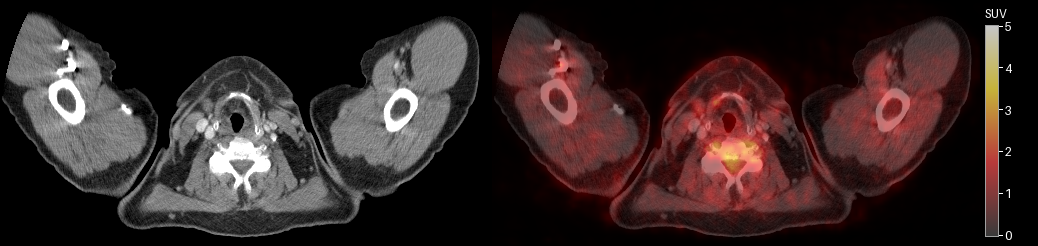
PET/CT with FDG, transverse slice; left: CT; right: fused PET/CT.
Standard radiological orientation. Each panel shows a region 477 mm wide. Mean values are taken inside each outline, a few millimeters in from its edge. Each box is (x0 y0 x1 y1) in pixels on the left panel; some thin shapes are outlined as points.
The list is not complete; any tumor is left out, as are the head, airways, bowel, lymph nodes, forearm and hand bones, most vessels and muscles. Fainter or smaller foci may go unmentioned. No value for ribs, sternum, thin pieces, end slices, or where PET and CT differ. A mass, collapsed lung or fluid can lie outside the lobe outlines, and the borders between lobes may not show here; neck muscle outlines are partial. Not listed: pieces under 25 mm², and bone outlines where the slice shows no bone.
Level of the middle cervical spine.
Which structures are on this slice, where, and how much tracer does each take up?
Anatomy and uptake:
- Left paraspinal muscles (part): (254 178 270 195)
- Left humerus: (384 87 417 131); mean SUV 1.2
- Right humerus: (48 69 84 123); mean SUV 0.9
- Cervical vertebra: (211 141 270 191); mean SUV 2.4